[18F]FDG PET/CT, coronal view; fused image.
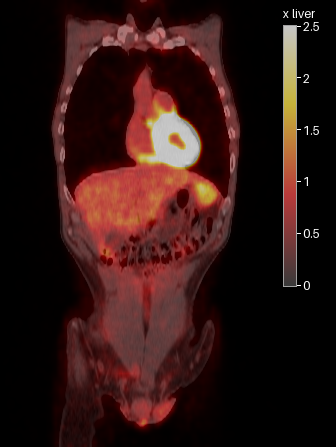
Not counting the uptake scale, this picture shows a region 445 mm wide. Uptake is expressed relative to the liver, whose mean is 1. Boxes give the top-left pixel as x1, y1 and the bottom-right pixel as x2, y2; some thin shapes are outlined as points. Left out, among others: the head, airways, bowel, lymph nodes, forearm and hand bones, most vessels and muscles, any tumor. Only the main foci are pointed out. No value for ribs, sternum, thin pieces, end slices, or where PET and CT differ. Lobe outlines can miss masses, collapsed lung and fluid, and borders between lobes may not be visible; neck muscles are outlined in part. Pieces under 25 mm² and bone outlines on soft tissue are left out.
The plane lies in the front part of the trunk.
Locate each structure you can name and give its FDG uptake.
On this slice:
Gallbladder: x1=105 y1=231 x2=123 y2=252; mean uptake 0.6 times the liver's
Liver: x1=75 y1=166 x2=202 y2=255; mean uptake on this slice 1.0 times the whole liver's mean
Left lower lobe: x1=187 y1=144 x2=229 y2=196; mean uptake 0.3 times the liver's
Right lower lobe: x1=64 y1=147 x2=134 y2=196; mean uptake 0.2 times the liver's
Right middle lobe: x1=64 y1=106 x2=132 y2=152; mean uptake 0.2 times the liver's
Left upper lobe: x1=147 y1=47 x2=227 y2=149; mean uptake 0.2 times the liver's
Right upper lobe: x1=69 y1=47 x2=145 y2=108; mean uptake 0.1 times the liver's
Stomach: x1=151 y1=203 x2=183 y2=240 and x1=186 y1=181 x2=216 y2=205; mean uptake 0.9 times the liver's
Myocardium: x1=156 y1=119 x2=199 y2=165; over 2.5 x liver, where the scale ends
Right atrium: x1=123 y1=113 x2=146 y2=158; mean uptake 0.9 times the liver's
Left ventricle: x1=165 y1=128 x2=194 y2=158; over 2.5 x liver, where the scale ends
Right ventricle: x1=142 y1=125 x2=162 y2=165; mean uptake 1.9 times the liver's
Aorta: x1=133 y1=72 x2=153 y2=118; mean uptake 0.7 times the liver's
Junction of the right ventricular outflow tract and the main pulmonary artery: x1=153 y1=91 x2=174 y2=121; mean uptake 1.0 times the liver's
Left clavicle: x1=157 y1=28 x2=164 y2=37
Right clavicle: x1=117 y1=25 x2=132 y2=43
Sternum: x1=147 y1=31 x2=160 y2=43 and x1=134 y1=34 x2=137 y2=40
Right ribs: x1=102 y1=38 x2=112 y2=46 and x1=90 y1=47 x2=96 y2=55 and x1=77 y1=66 x2=81 y2=74 and x1=67 y1=88 x2=71 y2=93 and x1=61 y1=103 x2=66 y2=112 and x1=59 y1=122 x2=63 y2=133 and x1=60 y1=147 x2=63 y2=162 and x1=64 y1=188 x2=73 y2=202
Left ribs: x1=176 y1=38 x2=183 y2=46 and x1=192 y1=47 x2=199 y2=55 and x1=209 y1=66 x2=214 y2=74 and x1=218 y1=88 x2=224 y2=96 and x1=224 y1=106 x2=229 y2=115 and x1=228 y1=128 x2=234 y2=140 and x1=230 y1=153 x2=234 y2=174 and x1=227 y1=197 x2=229 y2=202